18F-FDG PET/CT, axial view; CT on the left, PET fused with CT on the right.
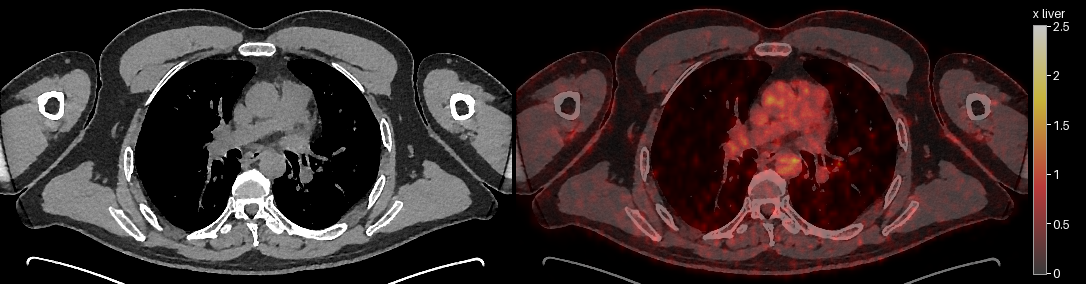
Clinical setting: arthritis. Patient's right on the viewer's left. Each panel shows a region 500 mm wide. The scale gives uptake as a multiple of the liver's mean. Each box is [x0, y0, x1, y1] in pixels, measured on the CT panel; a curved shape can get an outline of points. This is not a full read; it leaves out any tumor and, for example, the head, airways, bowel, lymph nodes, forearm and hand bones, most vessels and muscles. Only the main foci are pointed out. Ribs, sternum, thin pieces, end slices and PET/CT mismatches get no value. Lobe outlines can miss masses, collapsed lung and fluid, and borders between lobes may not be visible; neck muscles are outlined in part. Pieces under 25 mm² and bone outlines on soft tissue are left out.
The slice passes through the chest.
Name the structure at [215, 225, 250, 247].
Right deep back muscles, mean uptake 0.3 times the liver's.
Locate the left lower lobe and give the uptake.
At [273, 167, 346, 229]; mean uptake 0.3 times the liver's.
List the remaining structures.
Right lower lobe: [140, 155, 240, 230]; mean uptake 0.2 times the liver's
Vertebrae (parts of two levels): [252, 171, 263, 178] and outline 233,190 268,191 263,209 274,217 283,232 273,232 263,220 253,218 259,210 257,203 244,205 246,220 239,218 228,232 219,232 236,212 and [249, 225, 257, 246]
Left humerus: [451, 92, 475, 120]; mean uptake 0.1 times the liver's
Left upper lobe: [288, 58, 380, 210]; mean uptake 0.2 times the liver's
Aorta: [245, 82, 278, 117] and [259, 153, 286, 177]; mean uptake 0.9 times the liver's
Right scapula: outline 110,208 120,211 145,238 138,240 130,235 112,215
Right middle lobe: [149, 125, 211, 161]
Left scapula: outline 398,201 403,204 392,220 374,232 368,233 368,228 377,224
Right ribs: [147, 57, 191, 101] and [124, 146, 133, 179] and outline 230,198 234,209 216,231 214,238 184,238 214,222 222,214 and [138, 203, 159, 229]
Left deep back muscles: [258, 226, 293, 249]; mean uptake 0.4 times the liver's
Pulmonary artery: outline 288,82 310,89 310,101 296,121 285,127 269,128 242,144 220,147 224,136 271,119 280,108 281,86; mean uptake 0.8 times the liver's
Sternum: [239, 42, 274, 55]
Right upper lobe: [135, 59, 255, 172]; mean uptake 0.2 times the liver's
Right humerus: [37, 90, 63, 120]; mean uptake 0.1 times the liver's
Left ribs: [331, 62, 362, 88] and [380, 117, 391, 148] and [369, 174, 385, 207] and outline 270,196 279,212 301,228 321,231 338,223 348,223 348,227 331,239 289,233 267,209